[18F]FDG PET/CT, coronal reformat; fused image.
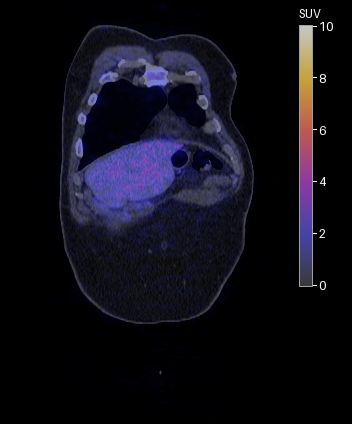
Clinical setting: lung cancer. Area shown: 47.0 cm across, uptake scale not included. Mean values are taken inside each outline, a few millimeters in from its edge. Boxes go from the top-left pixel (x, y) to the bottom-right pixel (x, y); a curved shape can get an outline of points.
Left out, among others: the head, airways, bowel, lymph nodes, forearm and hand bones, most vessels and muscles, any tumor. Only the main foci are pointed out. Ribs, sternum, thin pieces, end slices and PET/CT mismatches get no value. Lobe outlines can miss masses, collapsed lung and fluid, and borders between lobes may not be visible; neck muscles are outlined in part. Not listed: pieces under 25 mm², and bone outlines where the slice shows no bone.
The plane lies in the front part of the trunk.
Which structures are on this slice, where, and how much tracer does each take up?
On this slice:
- Liver: (84, 143) to (182, 209); SUVmean 2.2
- Right lower lobe: (79, 165) to (83, 168)
- Right middle lobe: (81, 99) to (164, 164); SUVmean 0.2, well below the liver
- Left upper lobe: (168, 84) to (203, 125)
- Right upper lobe: (89, 81) to (165, 115); SUVmean 0.3, well below the liver
- Stomach: (169, 150) to (191, 170); SUVmean 0.8, well below the liver
- Sternum: (143, 62) to (167, 85)
- Right ribs: (99, 73) to (115, 83) and (88, 94) to (95, 104) and (77, 114) to (85, 123) and (76, 139) to (81, 157)